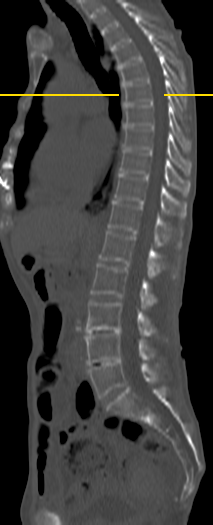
The yellow line on this side view shows where the following axial slice lies.
The line runs through the body of T7.
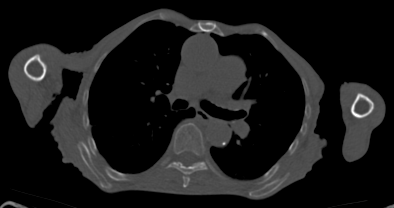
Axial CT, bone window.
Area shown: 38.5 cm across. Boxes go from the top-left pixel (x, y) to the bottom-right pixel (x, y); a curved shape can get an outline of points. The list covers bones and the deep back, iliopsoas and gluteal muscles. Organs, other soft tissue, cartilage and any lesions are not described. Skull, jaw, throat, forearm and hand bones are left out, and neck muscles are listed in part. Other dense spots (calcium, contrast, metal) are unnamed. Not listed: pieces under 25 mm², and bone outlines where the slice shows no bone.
Labeled structures:
- Part of T6: (183, 176) to (188, 187)
- T7 vertebra: (174, 123) to (204, 155) and (166, 162) to (207, 173)
- Left 2nd rib: (262, 31) to (276, 47)
- Left 3rd rib: (303, 80) to (308, 94)
- Left 4th rib: (305, 105) to (310, 118)
- Left 5th rib: (300, 123) to (305, 134)
- Left 6th rib: (288, 140) to (298, 155)
- Left 7th rib: (260, 165) to (278, 182)
- Left 8th rib: (206, 159) to (218, 174)
- Right 2nd rib: (140, 13) to (158, 22)
- Right 3rd rib: (94, 54) to (105, 71)
- Right 4th rib: (83, 91) to (87, 104)
- Right 5th rib: (83, 115) to (88, 128)
- Right 6th rib: (88, 139) to (96, 155)
- Right 7th rib: (106, 168) to (127, 179)
- Sternum: (191, 21) to (222, 34)
- Left humerus: (351, 93) to (373, 118)
- Right humerus: (24, 54) to (47, 81)
- Left scapula: (252, 178) to (283, 196)
- Right scapula: outline (81, 141) (88, 149) (95, 168) (110, 184) (109, 187) (102, 187) (98, 184) (99, 181) (106, 181) (98, 173) (99, 178) (97, 178) (82, 159) (78, 148)
- Left deep back muscles: (191, 174) to (219, 188)
- Right deep back muscles: (154, 169) to (181, 185)